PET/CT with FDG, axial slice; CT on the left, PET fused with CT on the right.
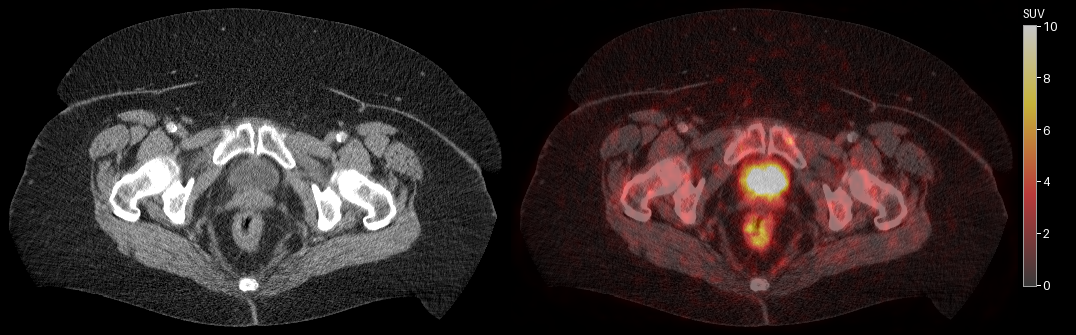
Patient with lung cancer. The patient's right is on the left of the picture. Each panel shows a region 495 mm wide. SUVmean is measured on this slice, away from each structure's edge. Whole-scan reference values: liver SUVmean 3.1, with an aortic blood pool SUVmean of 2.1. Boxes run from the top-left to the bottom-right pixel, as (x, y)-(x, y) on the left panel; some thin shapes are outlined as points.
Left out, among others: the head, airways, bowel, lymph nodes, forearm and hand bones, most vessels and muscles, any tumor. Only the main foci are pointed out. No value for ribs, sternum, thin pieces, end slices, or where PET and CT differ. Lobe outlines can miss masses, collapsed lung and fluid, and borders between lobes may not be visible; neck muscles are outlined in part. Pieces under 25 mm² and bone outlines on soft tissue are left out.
The slice passes through the pelvis.
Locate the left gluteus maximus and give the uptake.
Outline (407, 216) (414, 221) (415, 234) (403, 248) (386, 256) (338, 266) (283, 291) (273, 292) (267, 286) (287, 261) (318, 241) (383, 232); mean SUV 1.0.
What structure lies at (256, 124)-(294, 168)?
Left pubis, mean SUV 2.5.
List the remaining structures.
Right femur: (110, 157)-(179, 220); mean SUV 1.9
Left iliopsoas muscle: (341, 141)-(374, 174); mean SUV 1.2
Right pubis: (213, 123)-(254, 165); mean SUV 2.6
Left femoral artery: (336, 132)-(346, 140)
Left acetabulum and ischium: (312, 184)-(340, 229); mean SUV 2.2
Right femoral vein: (178, 127)-(185, 135)
Right iliopsoas muscle: (139, 130)-(169, 154); mean SUV 1.4
Coccyx or lowest sacrum: (239, 277)-(257, 289)
Right acetabulum and ischium: (162, 178)-(192, 223); mean SUV 2.3
Right femoral artery: (167, 123)-(175, 131)
Bladder: (230, 158)-(277, 186); peak above the display maximum of SUV 10
Right gluteus maximus: (102, 216)-(226, 291); mean SUV 1.0
Left femur: (331, 169)-(395, 229); mean SUV 1.7
Increased uptake in or close to the bladder lies at (229, 162)-(277, 201); peak above the display maximum of SUV 10.
There is also increased uptake at (233, 217)-(257, 246) (SUV up to 7.8 here), outside the named organs.